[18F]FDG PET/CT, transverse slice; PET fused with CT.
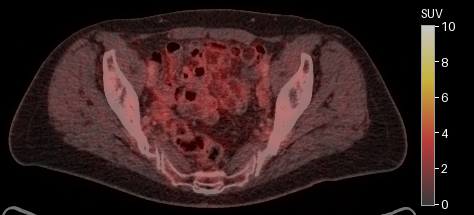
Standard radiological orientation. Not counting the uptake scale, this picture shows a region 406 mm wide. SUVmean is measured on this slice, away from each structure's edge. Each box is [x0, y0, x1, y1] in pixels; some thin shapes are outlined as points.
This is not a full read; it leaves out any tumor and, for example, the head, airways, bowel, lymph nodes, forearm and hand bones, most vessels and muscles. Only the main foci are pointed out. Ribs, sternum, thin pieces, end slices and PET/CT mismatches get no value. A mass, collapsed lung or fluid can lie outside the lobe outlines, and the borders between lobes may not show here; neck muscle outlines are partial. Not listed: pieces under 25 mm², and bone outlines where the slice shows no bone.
The slice passes through the pelvis.
[{"structure": "left external iliac artery", "location": "[263, 62, 269, 73]"}, {"structure": "right external iliac artery", "location": "[147, 62, 155, 73]"}, {"structure": "left external iliac vein", "location": "[259, 74, 269, 101]"}, {"structure": "right external iliac vein", "location": "[146, 74, 155, 87]"}, {"structure": "left gluteus maximus", "location": "outline 343,126 357,131 355,141 348,147 307,159 277,176 266,176 267,169 303,138", "uptake": "SUVmean 0.8"}, {"structure": "right gluteus maximus", "location": "outline 56,118 91,126 115,138 127,151 152,163 166,182 155,181 72,144 56,127", "uptake": "SUVmean 0.7"}, {"structure": "left gluteus medius", "location": "[298, 54, 363, 134]", "uptake": "SUVmean 1.0"}, {"structure": "right gluteus medius", "location": "[50, 54, 98, 122] and [104, 122, 120, 134]", "uptake": "SUVmean 1.0"}, {"structure": "left gluteus minimus", "location": "[304, 52, 332, 116]", "uptake": "SUVmean 0.8"}, {"structure": "right gluteus minimus", "location": "outline 86,49 94,54 95,84 115,117 95,107 82,90 79,62", "uptake": "SUVmean 0.8"}, {"structure": "left iliopsoas", "location": "[269, 35, 314, 87]", "uptake": "SUVmean 1.1"}, {"structure": "right iliopsoas", "location": "[102, 35, 145, 88]", "uptake": "SUVmean 1.0"}, {"structure": "left ilium", "location": "outline 303,54 311,57 312,85 308,105 275,153 263,160 256,173 258,152 267,147 275,125 276,98 300,68", "uptake": "SUVmean 1.5"}, {"structure": "right ilium", "location": "outline 107,51 114,52 118,68 137,95 138,125 149,150 157,149 158,162 139,150 136,138 107,101 102,70 102,58", "uptake": "SUVmean 1.5"}, {"structure": "sacrum", "location": "[161, 154, 255, 193]", "uptake": "SUVmean 1.4"}]